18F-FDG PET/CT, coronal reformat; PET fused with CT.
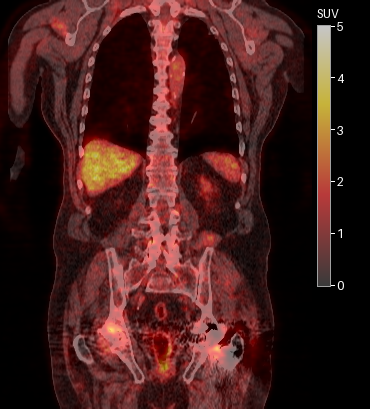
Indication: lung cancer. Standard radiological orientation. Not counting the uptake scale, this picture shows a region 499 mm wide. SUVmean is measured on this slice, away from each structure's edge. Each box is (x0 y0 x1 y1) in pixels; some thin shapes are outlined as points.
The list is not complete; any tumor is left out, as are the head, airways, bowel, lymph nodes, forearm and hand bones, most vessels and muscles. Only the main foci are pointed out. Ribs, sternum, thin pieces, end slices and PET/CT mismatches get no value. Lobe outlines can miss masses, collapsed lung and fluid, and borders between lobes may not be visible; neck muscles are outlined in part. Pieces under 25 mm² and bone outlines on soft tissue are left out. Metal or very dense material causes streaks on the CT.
The plane lies in the back part of the trunk.
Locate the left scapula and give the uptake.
Outline 233,0 239,0 239,3 233,9 232,14 242,26 244,37 251,39 254,45 252,53 246,52 246,45 239,24 224,10 215,8 230,8; SUVmean 0.8.
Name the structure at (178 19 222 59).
Left upper lobe, SUVmean 0.5.
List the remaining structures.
Vertebrae (parts of 17 levels): (151 0 179 7) and (149 6 158 14) and (171 6 187 16) and (152 21 173 35) and (168 24 170 27) and (155 38 171 42) and (155 39 170 50) and (155 49 170 63) and (153 62 167 74) and (155 75 166 85) and (157 86 166 89) and (152 92 169 110) and (148 114 171 127) and (148 128 172 134) and (149 135 154 143) and (147 137 176 151) and (146 152 176 168) and (146 173 177 190) and (148 193 174 207) and (169 210 179 222) and outline 151,212 154,212 156,214 156,219 158,221 158,235 156,224 154,224 153,222 151,222 150,224 149,222 140,222 141,218 146,218 150,215 and outline 151,223 154,225 155,236 170,236 173,225 176,225 180,233 190,233 190,237 189,239 183,237 178,241 174,239 170,252 166,240 162,239 157,249 154,250 152,235 148,237 139,235 138,237 131,234 131,229 149,231 and outline 148,242 150,242 151,249 154,253 159,250 154,260 149,258 148,252 140,254 134,249 135,246 137,246 141,251 143,251 146,249 and (163 244 181 262); SUVmean 1.4
Right femur: (73 334 92 363) and (104 340 109 342); SUVmean 0.4
Right upper lobe: (94 13 151 76); SUVmean 0.4
Left lower lobe: (178 49 238 160); SUVmean 0.4
Left kidney: (200 180 212 192)
Left hip bone: outline 207,246 209,248 212,246 213,248 209,265 211,314 216,323 225,325 225,331 217,341 213,352 207,355 199,364 191,380 185,382 183,380 183,371 190,363 193,354 191,343 194,336 191,330 202,316 202,310 197,305 195,296 200,279 199,261; SUVmean 1.0
Right ribs: (120 6 144 16) and (149 19 153 25) and (103 26 109 35) and (93 43 97 50) and (88 56 93 67) and (85 73 90 82) and (83 88 89 98) and (82 107 86 115) and (80 124 83 132) and (79 146 82 157) and (77 180 81 188) and (85 206 89 213)
Left psoas: (180 191 196 228); SUVmean 0.8
Right ilium, acetabulum and ischium: outline 106,248 114,248 117,262 121,265 123,295 125,296 125,305 121,310 121,318 128,332 133,359 142,371 142,382 135,382 134,375 127,367 127,364 110,350 112,343 105,339 99,331 99,328 105,324 110,312 110,281 108,280; SUVmean 1.4
Aorta: (169 54 184 100); SUVmean 1.9
Sacrum: (145 261 198 299) and (124 259 154 292); SUVmean 1.2
Spleen: (202 152 239 181); SUVmean 1.9
Left gluteus minimus: (218 313 222 318)
Right scapula: outline 82,0 86,0 87,4 104,5 94,8 92,12 88,12 84,15 84,18 80,19 73,44 66,44 67,32 75,31 77,21 85,12; SUVmean 0.7
Right gluteus medius: (68 251 105 333); SUVmean 0.8
Left gluteus maximus: (246 308 253 320)
Liver: (80 141 140 196); SUVmean 2.9
Right lower lobe: (82 66 152 155); SUVmean 0.5
Left ribs: (185 8 203 16) and (174 21 179 27) and (210 26 217 35) and (221 43 226 50) and (227 58 231 65) and (230 75 234 82) and (232 88 237 98) and (235 105 239 115) and (236 122 240 132) and (239 143 243 155) and (242 173 245 181) and (235 201 239 207)
Right gluteus minimus: (91 296 107 329); SUVmean 1.1
Left femur: (219 336 237 370) and (204 325 224 344); SUVmean 0.7
Right psoas: (130 189 144 219); SUVmean 0.9
Left gluteus medius: (212 251 241 316); SUVmean 1.0